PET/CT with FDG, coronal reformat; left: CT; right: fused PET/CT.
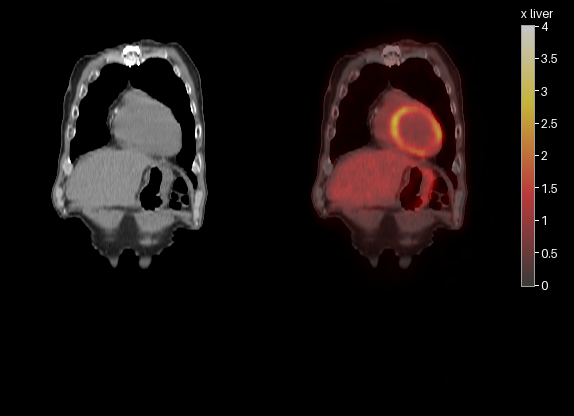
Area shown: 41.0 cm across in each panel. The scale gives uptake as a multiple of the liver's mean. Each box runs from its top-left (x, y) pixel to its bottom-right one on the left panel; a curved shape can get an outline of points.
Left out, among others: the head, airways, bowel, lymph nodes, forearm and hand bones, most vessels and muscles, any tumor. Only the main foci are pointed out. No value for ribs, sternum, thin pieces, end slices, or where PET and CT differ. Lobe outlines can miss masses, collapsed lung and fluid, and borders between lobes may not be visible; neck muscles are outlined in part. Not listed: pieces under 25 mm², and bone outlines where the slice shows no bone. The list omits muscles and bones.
The plane lies in the front part of the trunk.
Structures:
- Liver: (66, 150) to (158, 209); here 1.0 times the whole liver's mean
- Lower lobe of the left lung: (188, 169) to (195, 184)
- Lower lobe of the right lung: (70, 150) to (77, 159)
- Middle lobe of the right lung: (70, 100) to (111, 152); about 0.1 x liver
- Upper lobe of the left lung: outline (147, 59) (165, 59) (175, 77) (182, 81) (185, 88) (193, 119) (193, 159) (190, 168) (180, 165) (177, 159) (180, 150) (183, 149) (185, 134) (171, 106) (163, 102) (162, 99) (156, 99) (148, 90) (143, 90) (142, 87) (134, 87) (132, 83) (132, 66) (142, 66) (143, 63) (147, 62); about 0.2 x liver
- Upper lobe of the right lung: (82, 66) to (129, 102); about 0.2 x liver
- Stomach with its contents: (136, 166) to (173, 212); about 0.7 x liver
- Heart muscle: outline (157, 103) (158, 106) (165, 106) (166, 109) (169, 109) (182, 131) (182, 146) (179, 147) (177, 152) (171, 152) (170, 155) (157, 152) (142, 130) (142, 116) (145, 109) (148, 106) (156, 106); about 1.2 x liver
- Left ventricle: (150, 113) to (177, 149); about 1.0 x liver
- Right ventricle: (113, 91) to (156, 152); about 1.2 x liver